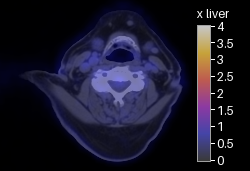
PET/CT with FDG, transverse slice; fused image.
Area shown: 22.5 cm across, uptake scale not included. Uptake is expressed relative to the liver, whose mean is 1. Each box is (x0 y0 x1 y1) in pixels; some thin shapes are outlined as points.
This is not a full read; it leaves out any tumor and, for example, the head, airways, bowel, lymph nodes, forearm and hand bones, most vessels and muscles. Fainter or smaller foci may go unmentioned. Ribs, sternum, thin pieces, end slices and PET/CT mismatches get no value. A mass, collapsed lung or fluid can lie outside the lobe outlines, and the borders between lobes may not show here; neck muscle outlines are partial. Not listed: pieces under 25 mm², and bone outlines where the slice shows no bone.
Middle of the neck.
On this slice:
- Cervical vertebrae (parts of two levels): outline 116,67 126,67 131,72 140,71 144,76 140,89 129,90 121,97 121,106 118,103 114,105 115,97 110,91 97,89 107,84 113,91 121,93 132,82 129,79 106,79 106,72 102,72 101,77 95,75 98,70 108,71 and (92 78 106 88); about 0.6 x liver